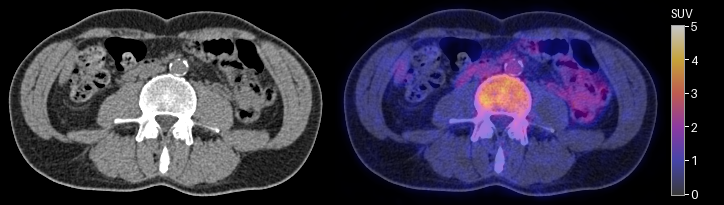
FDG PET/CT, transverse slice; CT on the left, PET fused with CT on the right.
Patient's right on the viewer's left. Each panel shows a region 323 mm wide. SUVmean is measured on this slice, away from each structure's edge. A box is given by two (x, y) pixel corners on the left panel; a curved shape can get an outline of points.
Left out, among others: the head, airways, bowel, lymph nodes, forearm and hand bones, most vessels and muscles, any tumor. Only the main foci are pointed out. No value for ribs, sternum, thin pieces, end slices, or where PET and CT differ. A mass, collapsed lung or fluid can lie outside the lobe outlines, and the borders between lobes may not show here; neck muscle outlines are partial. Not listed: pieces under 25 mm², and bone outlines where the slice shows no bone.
Abdomen.
Structures:
Liver: (59, 50)-(76, 83)
Aorta: (170, 58)-(187, 74); SUVmean 1.8
Inferior vena cava: (147, 65)-(163, 74)
Left deep back muscles: (173, 139)-(235, 183); SUVmean 0.6
Right deep back muscles: (93, 133)-(156, 180); SUVmean 0.6
Left psoas: (196, 84)-(232, 129); SUVmean 0.8
Right psoas: (97, 82)-(139, 124); SUVmean 0.8
Vertebrae (parts of two levels): (114, 75)-(195, 144) and (147, 127)-(156, 137) and (173, 128)-(183, 138) and (160, 148)-(169, 171); SUVmean 2.8